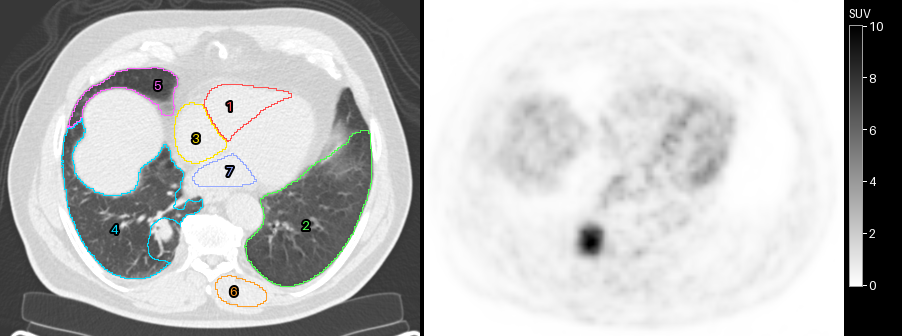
[18F]FDG PET/CT, axial slice (lung window); CT on the left, PET in inverted gray scale on the right.
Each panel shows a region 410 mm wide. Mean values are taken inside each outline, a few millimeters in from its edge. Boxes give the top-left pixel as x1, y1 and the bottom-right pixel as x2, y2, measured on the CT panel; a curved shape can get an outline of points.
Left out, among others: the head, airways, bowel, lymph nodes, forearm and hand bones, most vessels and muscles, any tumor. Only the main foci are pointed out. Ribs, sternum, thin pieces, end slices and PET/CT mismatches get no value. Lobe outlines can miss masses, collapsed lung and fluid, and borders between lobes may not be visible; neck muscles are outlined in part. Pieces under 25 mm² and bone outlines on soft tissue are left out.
Level of the lung bases and upper abdomen.
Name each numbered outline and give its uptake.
1: right ventricle, mean SUV 1.5
2: lower lobe of the left lung, mean SUV 0.3
3: right atrium, mean SUV 1.2
4: lower lobe of the right lung, mean SUV 0.5
5: middle lobe of the right lung, mean SUV 0.1
6: left paraspinal muscles, mean SUV 0.8
7: left atrium, mean SUV 1.6
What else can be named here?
Liver: x1=77 y1=90 x2=162 y2=192; mean SUV 1.8
Upper lobe of the left lung: outline 343,88 351,91 368,129 352,132 345,143 318,160 331,140 335,105; mean SUV 0.0
Heart muscle: outline 292,96 305,99 313,107 316,135 307,157 290,180 279,186 261,186 260,179 282,172 294,157 308,131 308,110 302,104 294,104 275,115 253,137 240,141 231,149 229,141 261,111; mean SUV 2.8
Left ventricle: x1=232 y1=105 x2=308 y2=180; mean SUV 2.2
Aorta: x1=227 y1=195 x2=262 y2=231; mean SUV 1.2
Right paraspinal muscles: x1=151 y1=273 x2=203 y2=304; mean SUV 0.9
Vertebrae (parts of three levels): x1=183 y1=216 x2=240 y2=232 and outline 238,233 240,233 239,241 236,246 231,246 225,255 216,252 200,255 194,245 187,241 187,239 193,239 206,248 223,248 236,241 and x1=194 y1=259 x2=206 y2=266 and x1=192 y1=262 x2=231 y2=280 and x1=218 y1=262 x2=230 y2=267 and x1=206 y1=285 x2=210 y2=292
Right ribs: x1=90 y1=76 x2=93 y2=83 and x1=54 y1=118 x2=63 y2=158 and outline 60,210 65,213 80,243 102,270 102,274 126,291 110,286 87,266 67,234 and x1=182 y1=250 x2=193 y2=269
Left ribs: x1=371 y1=121 x2=380 y2=161 and outline 366,215 367,220 353,249 333,275 305,294 291,294 302,292 316,284 334,266 and x1=230 y1=250 x2=236 y2=265
A focus of increased uptake lies in the right lung field, in or next to the lower lobe of the right lung, at x1=152 y1=223 x2=180 y2=257; peak above the display maximum of SUV 10.